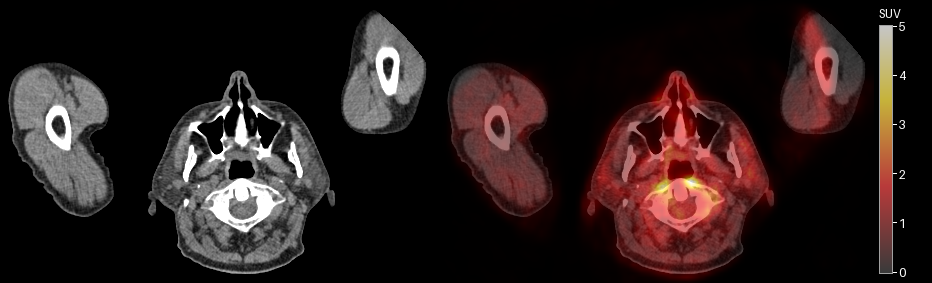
[18F]FDG PET/CT, axial view; CT on the left, PET fused with CT on the right.
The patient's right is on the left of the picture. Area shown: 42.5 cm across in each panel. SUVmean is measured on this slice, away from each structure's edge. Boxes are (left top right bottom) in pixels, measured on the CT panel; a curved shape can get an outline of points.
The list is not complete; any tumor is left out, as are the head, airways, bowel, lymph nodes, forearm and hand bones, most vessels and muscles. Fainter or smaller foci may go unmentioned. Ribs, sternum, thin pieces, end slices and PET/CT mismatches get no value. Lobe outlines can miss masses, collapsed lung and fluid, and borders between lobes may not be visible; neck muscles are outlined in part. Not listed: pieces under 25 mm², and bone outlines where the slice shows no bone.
Level of the upper cervical spine.
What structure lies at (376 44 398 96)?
Left humerus, mean SUV 1.3.
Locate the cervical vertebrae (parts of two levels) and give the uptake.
Outline 238,179 266,185 285,199 274,204 270,212 246,230 226,223 213,210 198,208 209,194 223,190 and (235 187 246 199); mean SUV 1.9.
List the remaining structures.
Right humerus: (46 104 70 151); mean SUV 0.7
A focus of increased uptake lies at the level of the upper neck, left of the midline, next to the spine, at (246 177 261 185); peak above the display maximum of SUV 5. Focal uptake at the level of the upper neck, right of the midline, next to the spine, at (216 179 229 190): SUV up to 4.3 here. Uptake next to a vertebra can come from degenerative change or muscle, though infection, inflammation or a tumor can look alike.